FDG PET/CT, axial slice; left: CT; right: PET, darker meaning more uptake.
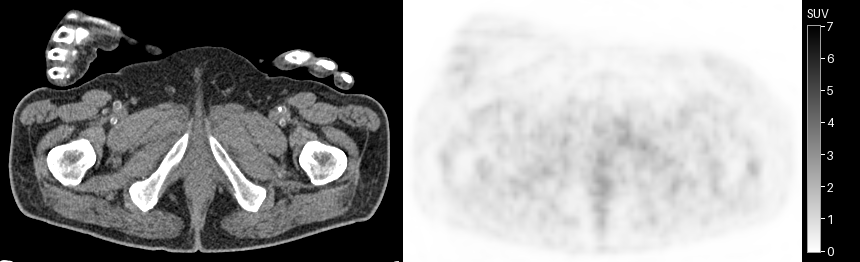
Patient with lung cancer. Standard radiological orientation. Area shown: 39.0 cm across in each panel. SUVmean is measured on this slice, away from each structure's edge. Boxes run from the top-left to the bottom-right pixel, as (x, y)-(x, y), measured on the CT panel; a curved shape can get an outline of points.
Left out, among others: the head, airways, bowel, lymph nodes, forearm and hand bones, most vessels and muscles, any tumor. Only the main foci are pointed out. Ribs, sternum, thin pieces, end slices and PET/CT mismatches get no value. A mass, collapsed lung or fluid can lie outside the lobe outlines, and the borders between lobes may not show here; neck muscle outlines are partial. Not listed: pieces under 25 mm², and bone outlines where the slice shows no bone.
Pelvis.
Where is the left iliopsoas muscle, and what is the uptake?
At (293, 127)-(312, 144); mean SUV 1.0.
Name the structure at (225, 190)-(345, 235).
Left gluteus maximus, mean SUV 0.7.
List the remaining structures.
Right gluteus maximus: (43, 187)-(179, 235); mean SUV 0.8
Right femur: (46, 139)-(95, 185); mean SUV 0.6
Left ischiopubic ramus and ischium: outline (209, 135) (216, 139) (249, 182) (264, 188) (264, 198) (256, 211) (248, 211) (237, 200) (234, 188) (214, 157); mean SUV 1.0
Left femur: (299, 141)-(347, 185); mean SUV 0.7
Right iliopsoas muscle: (85, 125)-(102, 143); mean SUV 0.9
Right ischiopubic ramus and ischium: outline (185, 133) (187, 143) (181, 158) (162, 181) (156, 203) (142, 211) (132, 200) (129, 188) (150, 178); mean SUV 1.0